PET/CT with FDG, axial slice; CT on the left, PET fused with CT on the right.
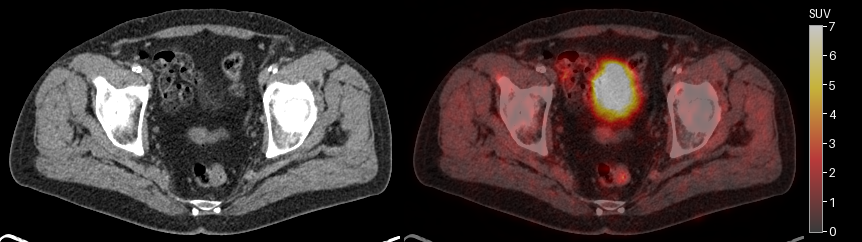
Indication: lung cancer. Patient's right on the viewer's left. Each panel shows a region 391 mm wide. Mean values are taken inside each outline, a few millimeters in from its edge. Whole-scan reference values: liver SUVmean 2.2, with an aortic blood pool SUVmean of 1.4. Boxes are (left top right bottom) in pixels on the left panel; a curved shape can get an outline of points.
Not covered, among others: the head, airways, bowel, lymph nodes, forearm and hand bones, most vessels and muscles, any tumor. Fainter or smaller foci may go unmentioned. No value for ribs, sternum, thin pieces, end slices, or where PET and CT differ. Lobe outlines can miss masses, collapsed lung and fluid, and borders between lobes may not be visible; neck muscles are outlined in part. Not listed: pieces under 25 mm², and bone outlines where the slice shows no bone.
The slice passes through the pelvis.
Structures:
Urinary bladder: (199 88 223 109); peak over SUV 7, where the scale ends
Left external iliac or femoral artery: (269 63 278 73)
Right external iliac or femoral artery: (131 63 141 71)
Left external iliac or femoral vein: (259 69 270 83)
Right external iliac or femoral vein: (142 68 151 80)
Left gluteus maximus: (234 152 373 211); SUVmean about 0.7
Right gluteus maximus: outline 45,149 108,164 142,178 173,198 178,203 178,211 166,213 108,188 49,176 40,165; SUVmean about 0.7
Left gluteus medius: (322 89 365 156); SUVmean about 1.1
Right gluteus medius: (35 89 85 154); SUVmean about 1.0
Left gluteus minimus: outline 331,81 339,86 338,113 318,143 302,148 325,110 326,88; SUVmean about 1.0
Right gluteus minimus: outline 72,81 81,83 87,110 107,135 108,145 95,139 75,120 69,100; SUVmean about 1.0
Left iliopsoas: (275 54 328 82); SUVmean about 0.9
Right iliopsoas: (82 57 138 87); SUVmean about 0.9
Left ilium and acetabulum: (263 81 315 157); SUVmean about 0.8
Right ilium and acetabulum: (94 77 148 154); SUVmean about 1.0
Sacrum: (191 200 219 214)
Left femur: (284 97 308 123)
Increased uptake in or close to the urinary bladder lies at (188 61 232 119); peak over SUV 7, where the scale ends.